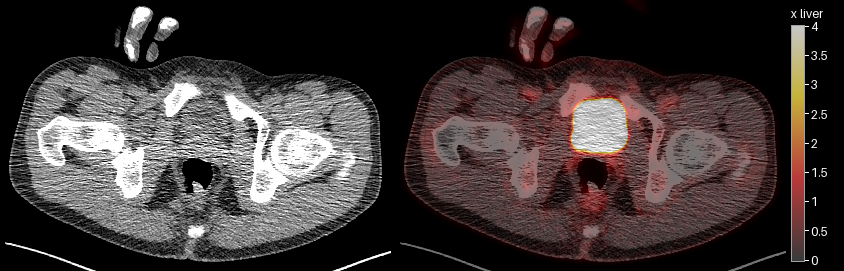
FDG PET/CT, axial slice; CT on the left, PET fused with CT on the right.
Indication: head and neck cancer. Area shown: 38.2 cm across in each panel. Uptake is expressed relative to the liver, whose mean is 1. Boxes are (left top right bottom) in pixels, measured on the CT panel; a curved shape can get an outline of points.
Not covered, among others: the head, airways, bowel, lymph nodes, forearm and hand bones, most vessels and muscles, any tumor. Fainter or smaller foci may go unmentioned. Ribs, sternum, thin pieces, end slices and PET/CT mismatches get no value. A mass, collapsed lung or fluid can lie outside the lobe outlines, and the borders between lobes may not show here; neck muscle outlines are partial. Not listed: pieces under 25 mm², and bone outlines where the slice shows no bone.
The slice passes through the pelvis.
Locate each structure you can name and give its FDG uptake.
Structures:
Urinary bladder: (181 100 227 135); peak above 4 times the liver's mean, the top of the scale
Left femoral artery: (273 93 283 103)
Right femoral artery: (128 85 135 93)
Left femoral vein: (261 94 272 106)
Right femoral vein: (136 87 146 95)
Left gluteus maximus: (214 182 358 246); mean uptake 0.2 times the liver's
Right gluteus maximus: (33 164 170 240); mean uptake 0.2 times the liver's
Left iliopsoas: (279 93 320 127); mean uptake 0.2 times the liver's
Right iliopsoas: (85 85 124 110); mean uptake 0.2 times the liver's
Left acetabulum, superior pubic ramus and ischium: outline 223,92 232,93 266,121 264,132 267,135 261,151 286,172 285,182 265,203 257,203 250,197 258,125 249,115 242,120 234,119 222,99; mean uptake 0.4 times the liver's
Right ischium: (113 145 143 198); mean uptake 0.4 times the liver's
Right pubic bone: (165 82 198 117); mean uptake 0.7 times the liver's
Coccyx or lowest sacrum: (188 225 203 235)
Left femur: (270 128 354 179); mean uptake 0.1 times the liver's
Right femur: (37 117 124 166); mean uptake 0.1 times the liver's
Increased uptake in or close to the urinary bladder lies at (175 98 232 153); peak above 4 times the liver's mean, the top of the scale. The bladder's area of uptake on PET is larger than its outline on the CT.